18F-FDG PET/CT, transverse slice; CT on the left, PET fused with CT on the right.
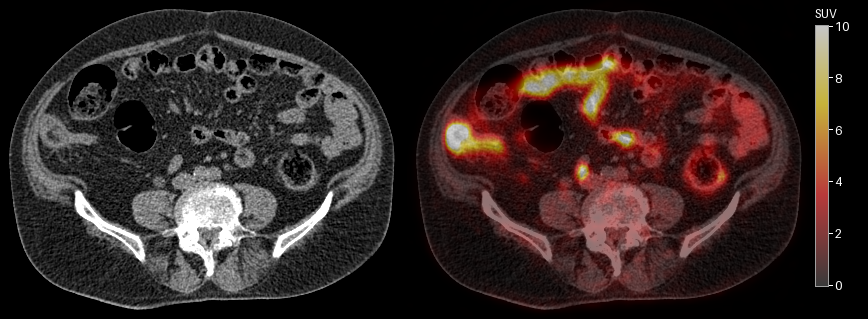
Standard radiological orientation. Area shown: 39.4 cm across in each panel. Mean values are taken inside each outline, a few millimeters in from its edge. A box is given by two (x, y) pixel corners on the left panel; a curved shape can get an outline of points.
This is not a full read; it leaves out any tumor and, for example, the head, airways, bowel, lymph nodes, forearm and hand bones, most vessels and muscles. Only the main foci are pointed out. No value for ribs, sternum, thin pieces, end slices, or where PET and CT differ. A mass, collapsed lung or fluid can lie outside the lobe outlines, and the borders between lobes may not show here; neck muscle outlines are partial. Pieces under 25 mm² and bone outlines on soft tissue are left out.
Level of the iliac crests.
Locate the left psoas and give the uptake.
At (242, 184)-(275, 223); SUVmean 1.3.
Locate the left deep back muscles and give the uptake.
At (217, 247)-(267, 290); SUVmean 1.0.
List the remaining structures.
Right psoas: (134, 190)-(171, 228); SUVmean 1.4
Left ilium: outline (329, 190) (332, 190) (332, 200) (327, 213) (286, 246) (278, 257) (272, 257) (279, 235) (312, 217) (322, 206); SUVmean 1.2
Right common iliac artery: (194, 166)-(207, 179)
Right deep back muscles: (151, 247)-(201, 290); SUVmean 0.9
Inferior vena cava: (172, 174)-(191, 188)
Right ilium: outline (75, 190) (81, 192) (103, 221) (138, 235) (144, 249) (142, 262) (124, 242) (77, 213); SUVmean 1.2
Right gluteus medius: outline (85, 223) (121, 241) (128, 247) (130, 253) (122, 253) (107, 243) (89, 236) (83, 229); SUVmean 1.0
Left common iliac artery: (206, 167)-(221, 179)
Vertebrae (parts of two levels): (163, 186)-(255, 246) and (214, 238)-(230, 248) and outline (192, 240) (196, 240) (196, 243) (205, 252) (211, 252) (213, 271) (210, 274) (208, 274) (205, 265) (205, 258) (201, 254) (194, 253) (191, 249) (185, 249) (185, 244); SUVmean 1.7
There is increased uptake outside the named organs at (109, 55)-(211, 122), (38, 120)-(97, 155) and (310, 170)-(318, 182) (highest among them: peak above SUV 10, the top of the scale). Uptake is also increased at (202, 130)-(229, 148) and (169, 163)-(182, 181) (highest among them: peak above SUV 10, the top of the scale).